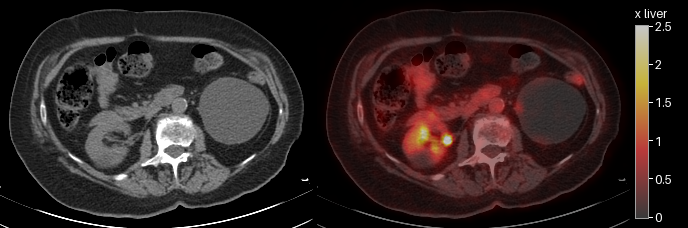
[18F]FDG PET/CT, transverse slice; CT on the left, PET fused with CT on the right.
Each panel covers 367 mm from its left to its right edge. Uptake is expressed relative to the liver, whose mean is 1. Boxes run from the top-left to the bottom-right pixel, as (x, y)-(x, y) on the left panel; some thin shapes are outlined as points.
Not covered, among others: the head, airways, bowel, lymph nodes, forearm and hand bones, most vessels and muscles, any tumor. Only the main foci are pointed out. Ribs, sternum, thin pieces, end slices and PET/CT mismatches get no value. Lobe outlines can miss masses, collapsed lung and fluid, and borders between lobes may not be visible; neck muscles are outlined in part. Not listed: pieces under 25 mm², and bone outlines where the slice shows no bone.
Abdomen.
Right kidney (85, 122)-(128, 166): about 0.8 x liver. The aorta is at (172, 97)-(186, 112). IVC at (145, 110)-(157, 118). The left paraspinal muscles are at (180, 161)-(225, 191), about 0.2 x liver. The right paraspinal muscles are at (122, 169)-(172, 194), about 0.2 x liver. The left psoas muscle is at (196, 132)-(203, 150). Right psoas muscle at (141, 133)-(150, 157). Vertebra (142, 118)-(192, 178): about 0.4 x liver. Right ribs: (40, 104)-(45, 123) and (75, 158)-(81, 162) and (115, 175)-(126, 179). The left rib is at (243, 156)-(254, 163).
Increased uptake in or close to the right kidney lies at (104, 129)-(109, 139) and (126, 136)-(134, 144); brightest of these: peak above the display maximum of 2.5 x liver.